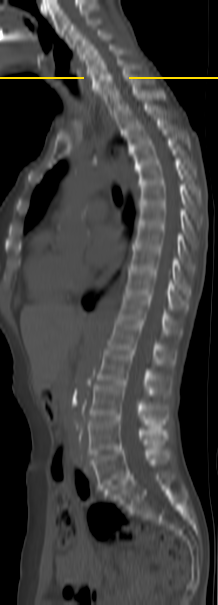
The yellow line on this side view shows where the following axial slice lies.
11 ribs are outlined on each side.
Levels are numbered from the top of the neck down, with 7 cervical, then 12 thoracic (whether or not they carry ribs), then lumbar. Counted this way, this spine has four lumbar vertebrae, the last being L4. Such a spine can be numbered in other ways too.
Level: C6.
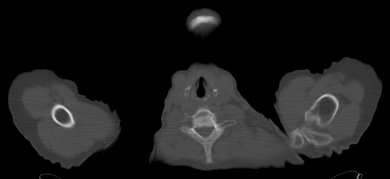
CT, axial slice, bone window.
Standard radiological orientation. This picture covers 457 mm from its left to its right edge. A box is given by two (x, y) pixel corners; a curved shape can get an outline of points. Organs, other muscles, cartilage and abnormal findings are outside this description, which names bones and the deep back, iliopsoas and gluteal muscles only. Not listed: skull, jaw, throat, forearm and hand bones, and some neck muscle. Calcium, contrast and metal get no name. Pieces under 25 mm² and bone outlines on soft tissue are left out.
Anatomy:
- C6 vertebra: (183, 108)-(214, 123)
- Part of C7: outline (214, 118) (218, 124) (227, 120) (234, 120) (235, 123) (225, 127) (214, 140) (210, 148) (211, 161) (208, 162) (204, 146) (180, 128) (191, 128) (194, 124) (204, 124)
- Left clavicle: (291, 129)-(303, 145)
- Left humerus: (305, 93)-(338, 126)
- Right humerus: (51, 103)-(74, 128)
- Left scapula: (301, 124)-(331, 144)
- Left deep back muscles (part): (214, 138)-(232, 157)
- Right deep back muscles (part): (177, 138)-(199, 156)